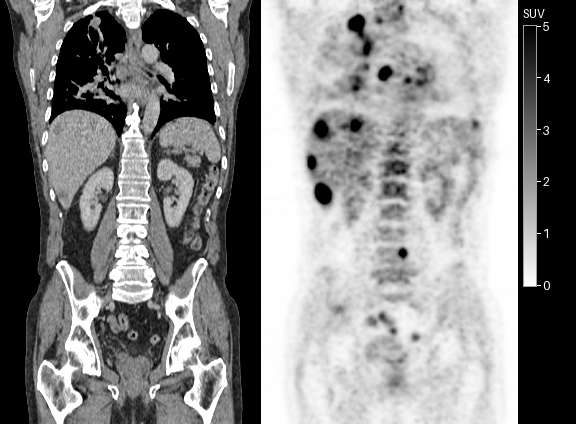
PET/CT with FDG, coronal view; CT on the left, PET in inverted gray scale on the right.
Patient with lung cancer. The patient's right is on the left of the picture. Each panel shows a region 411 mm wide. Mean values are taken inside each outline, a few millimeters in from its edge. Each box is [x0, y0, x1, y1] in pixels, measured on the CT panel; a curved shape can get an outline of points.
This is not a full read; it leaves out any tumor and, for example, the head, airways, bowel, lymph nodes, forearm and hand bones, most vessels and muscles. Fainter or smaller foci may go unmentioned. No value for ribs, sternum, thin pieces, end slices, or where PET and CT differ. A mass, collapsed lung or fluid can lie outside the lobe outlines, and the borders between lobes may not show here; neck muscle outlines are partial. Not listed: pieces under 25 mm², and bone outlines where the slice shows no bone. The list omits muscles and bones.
The plane lies in the back part of the trunk.
Outlined structures:
- Right adrenal gland: [110, 152, 113, 157]
- Left kidney: [156, 159, 193, 226]; SUVmean about 2.0
- Right kidney: [78, 167, 112, 230]; SUVmean about 2.0
- Liver: [46, 111, 115, 207]; SUVmean about 2.1
- Left lower lobe: [151, 64, 214, 136]; SUVmean about 0.8
- Right lower lobe: outline 64,68 91,68 89,69 89,74 85,74 81,77 80,83 78,85 76,85 75,87 67,85 64,88 64,91 61,94 61,98 63,101 71,101 72,103 75,103 79,99 82,103 86,103 89,98 93,99 94,101 99,101 100,103 113,103 114,105 119,105 120,103 122,103 124,105 124,123 122,124 122,128 120,129 119,134 117,134 112,124 106,117 100,115 99,113 90,112 89,110 82,110 81,108 64,110 63,112 55,115 49,123 52,110 53,92 55,92 56,94 61,94 64,89 61,83 56,83 54,85 57,69 and [103, 88, 119, 98]; SUVmean about 1.0
- Left upper lobe: [142, 9, 205, 67]; SUVmean about 0.8
- Right upper lobe: [57, 17, 102, 68] and outline 98,11 106,11 112,17 112,22 119,24 124,32 122,52 113,53 112,61 113,47 117,46 120,36 114,31 109,31 103,13; SUVmean about 1.5
- Pancreas: [184, 156, 200, 166]; SUVmean about 2.2
- Spleen: [159, 118, 219, 162]; SUVmean about 1.8
- Aorta: [142, 94, 159, 132] and [142, 45, 157, 63]; SUVmean about 1.6
- Pulmonary artery: [156, 64, 172, 78]
A focus of increased uptake lies in the chest, right of the midline, at [116, 66, 132, 78]; peak over SUV 5, where the scale ends. Increased uptake in the right lung field, in or next to the right upper lobe covers [86, 13, 112, 57] (peak over SUV 5, where the scale ends). There is a focus of increased uptake in the spine (peak over SUV 5, where the scale ends), at [137, 248, 144, 256]. A focus of increased uptake lies in the chest, left of the midline, at [143, 77, 151, 83]; peak over SUV 5, where the scale ends. Focal uptake in the chest, right of the midline, at [88, 75, 102, 93]: peak over SUV 5, where the scale ends. Focal uptake in the lower neck or upper chest, left of the midline, next to the spine, at [138, 6, 142, 16]: peak over SUV 5, where the scale ends. At the edge of a vertebra, degenerative change or muscle can take up FDG; infection, inflammation or a tumor can look the same.
Further areas of uptake in the abdomen or pelvis: [54, 184, 69, 203], [52, 120, 66, 138], [89, 118, 100, 130] and [46, 156, 54, 170]; highest among them: peak over SUV 5, where the scale ends.